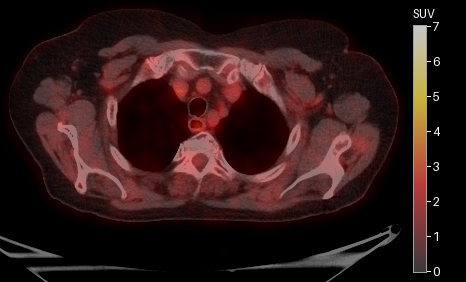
[18F]FDG PET/CT, transverse slice; fused image.
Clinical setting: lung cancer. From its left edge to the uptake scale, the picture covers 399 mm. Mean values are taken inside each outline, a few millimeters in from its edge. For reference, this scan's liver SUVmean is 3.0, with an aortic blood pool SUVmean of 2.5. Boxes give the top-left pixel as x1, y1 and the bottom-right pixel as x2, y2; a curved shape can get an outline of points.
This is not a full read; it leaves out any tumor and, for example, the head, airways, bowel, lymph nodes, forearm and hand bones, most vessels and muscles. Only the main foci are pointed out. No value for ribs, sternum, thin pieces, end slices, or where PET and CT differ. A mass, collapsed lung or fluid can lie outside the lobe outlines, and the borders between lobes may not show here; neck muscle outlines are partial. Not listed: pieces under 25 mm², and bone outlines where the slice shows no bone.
Lower neck and top of the chest.
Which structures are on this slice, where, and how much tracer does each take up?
[{"structure": "upper lobe of the left lung", "location": "x1=216 y1=91 x2=287 y2=173", "uptake": "mean SUV 0.4, well below the liver"}, {"structure": "upper lobe of the right lung", "location": "x1=118 y1=80 x2=189 y2=170", "uptake": "mean SUV 0.5, well below the liver"}, {"structure": "left paraspinal muscles", "location": "x1=201 y1=175 x2=232 y2=197", "uptake": "mean SUV 1.0"}, {"structure": "right paraspinal muscles", "location": "x1=162 y1=174 x2=192 y2=197", "uptake": "mean SUV 1.2"}, {"structure": "left clavicle", "location": "x1=227 y1=68 x2=240 y2=82"}, {"structure": "right clavicle", "location": "x1=177 y1=65 x2=186 y2=75"}, {"structure": "left scapula", "location": "outline 343,132 350,137 351,144 338,157 343,175 332,194 324,196 332,184 326,173 296,182 319,164 333,139", "uptake": "mean SUV 1.2"}, {"structure": "right scapula", "location": "outline 59,123 75,127 81,158 89,166 115,177 124,195 112,179 97,172 87,175 84,191 76,188 78,170 72,144 58,129", "uptake": "mean SUV 1.0"}, {"structure": "sternum", "location": "x1=176 y1=48 x2=237 y2=73"}, {"structure": "vertebrae (parts of two levels)", "location": "x1=184 y1=132 x2=218 y2=153 and x1=172 y1=151 x2=200 y2=176 and x1=203 y1=155 x2=229 y2=180 and x1=197 y1=173 x2=204 y2=182", "uptake": "mean SUV 1.3"}, {"structure": "right ribs", "location": "x1=132 y1=58 x2=162 y2=87 and x1=107 y1=99 x2=116 y2=127 and x1=174 y1=145 x2=183 y2=160 and x1=111 y1=148 x2=131 y2=170"}, {"structure": "left ribs", "location": "outline 259,65 265,68 270,85 284,111 255,87 254,79 248,73 and x1=285 y1=126 x2=299 y2=154 and x1=217 y1=151 x2=234 y2=174 and x1=236 y1=166 x2=283 y2=182"}]